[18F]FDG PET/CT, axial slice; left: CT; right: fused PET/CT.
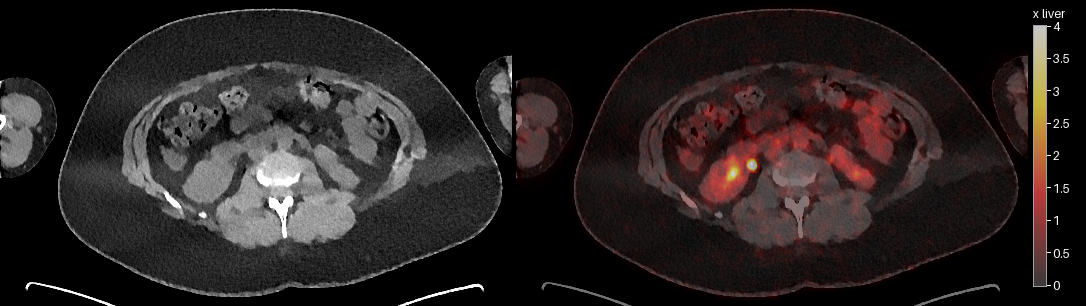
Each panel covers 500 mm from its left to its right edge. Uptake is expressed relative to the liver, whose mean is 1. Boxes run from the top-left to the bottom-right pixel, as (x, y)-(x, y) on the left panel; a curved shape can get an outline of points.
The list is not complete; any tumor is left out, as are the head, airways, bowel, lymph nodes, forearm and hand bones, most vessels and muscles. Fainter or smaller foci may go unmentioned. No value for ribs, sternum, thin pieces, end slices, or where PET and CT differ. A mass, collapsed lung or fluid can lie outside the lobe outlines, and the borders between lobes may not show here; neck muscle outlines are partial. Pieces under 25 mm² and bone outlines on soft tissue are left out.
Abdominal level.
The left kidney is at (330, 165)-(358, 187). Right kidney, (184, 158)-(232, 200), mean uptake 1.5 times the liver's. The aorta is at (276, 138)-(292, 150). Inferior vena cava: (249, 145)-(268, 157). Left deep back muscles, (289, 201)-(350, 240), mean uptake 0.2 times the liver's. Right deep back muscles, (221, 209)-(279, 243), mean uptake 0.2 times the liver's. Left psoas, (301, 161)-(322, 191), mean uptake 0.2 times the liver's. The right psoas is at (240, 169)-(257, 198), mean uptake 0.1 times the liver's. Vertebra: (259, 178)-(277, 185) and outline (288, 197) (292, 198) (292, 205) (286, 212) (286, 222) (284, 223) (286, 237) (284, 237) (281, 218) (278, 212) (270, 207) (269, 201) (270, 198) (274, 198) (279, 204) (283, 204) (285, 198). Right ribs at (164, 190)-(180, 206) and (198, 212)-(205, 217).
Increased uptake in or close to the right kidney lies at (210, 162)-(223, 181) and (231, 159)-(240, 171); brightest of these: peak over 4 x liver, where the scale ends.